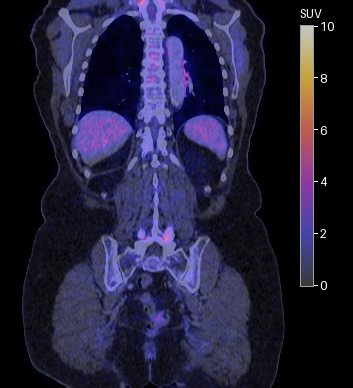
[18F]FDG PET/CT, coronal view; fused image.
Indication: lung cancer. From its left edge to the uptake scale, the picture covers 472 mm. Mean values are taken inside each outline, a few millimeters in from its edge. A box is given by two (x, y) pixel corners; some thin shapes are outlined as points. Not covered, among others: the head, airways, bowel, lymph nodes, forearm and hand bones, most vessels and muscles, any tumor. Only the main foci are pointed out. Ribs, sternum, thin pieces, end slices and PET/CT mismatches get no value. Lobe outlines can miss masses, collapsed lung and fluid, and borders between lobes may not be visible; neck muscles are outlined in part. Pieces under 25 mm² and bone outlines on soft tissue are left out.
The plane lies in the back part of the trunk.
The liver is at (75, 111)-(130, 166), SUVmean about 2.6. Left lower lobe, (173, 67)-(226, 134), SUVmean about 0.8. Right lower lobe, (80, 49)-(141, 126), SUVmean about 0.7. Left upper lobe (167, 15)-(221, 81): SUVmean about 0.7. Right upper lobe, (90, 15)-(142, 66), SUVmean about 0.5. Spleen (184, 116)-(226, 160): SUVmean about 2.7. Aorta (166, 37)-(184, 106): SUVmean about 1.9. The left deep back muscles are at (159, 159)-(193, 239), SUVmean about 1.1. The right deep back muscles are at (115, 167)-(152, 243), SUVmean about 1.0. Left gluteus maximus, (189, 266)-(246, 378), SUVmean about 0.7. The right gluteus maximus is at (54, 261)-(108, 372), SUVmean about 0.7. Left gluteus medius (201, 244)-(221, 291): SUVmean about 0.8. Right gluteus medius, (91, 240)-(104, 282), SUVmean about 0.8. Left ilium, (181, 236)-(208, 291), SUVmean about 1.7. Right ilium (101, 236)-(121, 290): SUVmean about 1.6. Sacrum (143, 247)-(189, 282) and (117, 246)-(144, 280): SUVmean about 1.4. The left scapula is at outline (237, 9) (237, 18) (227, 28) (228, 35) (232, 41) (232, 57) (237, 79) (237, 93) (232, 96) (235, 71) (231, 61) (231, 41) (227, 34) (214, 25) (213, 22) (227, 24). Right scapula outline (61, 7) (65, 7) (67, 9) (67, 12) (69, 15) (70, 20) (78, 28) (85, 28) (88, 24) (90, 26) (85, 31) (81, 31) (80, 33) (78, 33) (74, 37) (74, 40) (72, 43) (72, 61) (69, 73) (69, 91) (68, 95) (66, 95) (65, 93) (64, 67) (70, 61) (71, 57) (71, 45) (73, 40) (73, 30) (61, 18) (59, 14) (59, 11): SUVmean about 1.0. Vertebrae (parts of 17 levels) (129, 0)-(134, 5) and (138, 0)-(147, 8) and (153, 0)-(163, 6) and (167, 0)-(171, 1) and (139, 7)-(149, 23) and (155, 7)-(163, 23) and (144, 24)-(163, 36) and (145, 39)-(163, 50) and (144, 51)-(161, 63) and (143, 62)-(163, 74) and (142, 73)-(163, 85) and (143, 86)-(163, 98) and (143, 99)-(165, 111) and (144, 112)-(152, 123) and (154, 112)-(163, 123) and (141, 127)-(152, 151) and (157, 127)-(165, 149) and (161, 146)-(166, 155) and (141, 148)-(146, 156) and (151, 156)-(158, 166) and (164, 165)-(166, 170) and (153, 174)-(157, 186) and (154, 193)-(157, 205) and (153, 206)-(157, 220) and (152, 221)-(158, 235) and (164, 229)-(170, 237) and (140, 231)-(144, 235) and (138, 231)-(140, 235) and outline (170, 231) (172, 232) (172, 239) (170, 240) (172, 243) (166, 248) (156, 239) (144, 246) (141, 246) (138, 243) (140, 240) (146, 240) (152, 236) (158, 236) (164, 242) (169, 242): SUVmean about 2.4. Right ribs at (128, 11)-(137, 16) and (102, 19)-(113, 25) and (140, 21)-(143, 29) and (92, 36)-(97, 42) and (86, 49)-(91, 55) and (82, 62)-(86, 68) and (80, 73)-(85, 80) and (78, 88)-(83, 95) and (76, 105)-(80, 113) and (138, 111)-(142, 117) and (72, 126)-(76, 134) and (137, 129)-(141, 136) and (72, 150)-(76, 158) and (128, 157)-(135, 170) and (84, 171)-(88, 177) and (101, 191)-(105, 196). The left ribs are at outline (167, 9) (176, 9) (177, 11) (183, 11) (184, 13) (191, 13) (196, 17) (197, 20) (192, 20) (186, 14) (182, 14) (181, 12) (176, 12) (175, 14) (173, 14) (172, 12) (167, 12) and (162, 21)-(165, 27) and (205, 30)-(210, 35) and (214, 43)-(218, 50) and (219, 58)-(223, 65) and (222, 69)-(226, 78) and (223, 88)-(226, 96) and (224, 105)-(227, 115) and (166, 109)-(168, 115) and (227, 126)-(231, 134) and (167, 129)-(170, 134) and (227, 148)-(232, 156) and (170, 154)-(179, 166) and (220, 172)-(224, 181) and (205, 186)-(210, 190).
Focal uptake in the lower neck, right of the midline, next to the spine, at (137, 0)-(143, 5): peak SUV 5.2 in this picture. A focus of increased uptake lies in the chest, left of the midline, next to the aorta, at (186, 73)-(187, 78); peak SUV 3.7 in this picture. At the edge of a vertebra, degenerative change or muscle can take up FDG; infection, inflammation or a tumor can look the same.